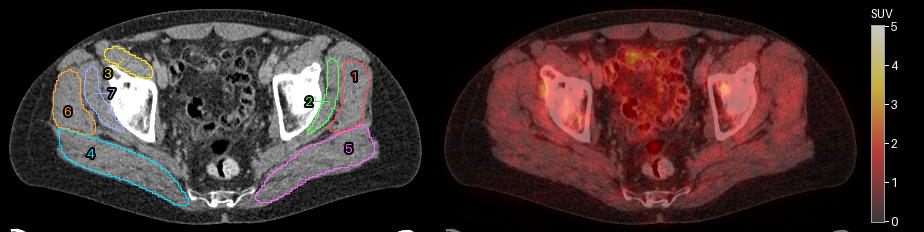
[18F]FDG PET/CT, axial view; CT on the left, PET fused with CT on the right.
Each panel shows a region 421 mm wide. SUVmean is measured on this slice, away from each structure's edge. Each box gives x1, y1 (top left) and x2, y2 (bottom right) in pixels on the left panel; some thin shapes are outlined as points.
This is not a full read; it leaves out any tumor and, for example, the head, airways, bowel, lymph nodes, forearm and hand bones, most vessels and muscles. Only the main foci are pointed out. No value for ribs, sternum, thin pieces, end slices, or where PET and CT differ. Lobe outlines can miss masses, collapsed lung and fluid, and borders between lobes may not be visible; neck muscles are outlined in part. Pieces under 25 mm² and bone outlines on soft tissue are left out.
Pelvic level.
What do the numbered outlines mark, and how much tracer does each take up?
1: left gluteus medius, SUVmean 1.3
2: left gluteus minimus, SUVmean 1.3
3: right iliopsoas, SUVmean 1.1
4: right gluteus maximus, SUVmean 0.8
5: left gluteus maximus, SUVmean 0.8
6: right gluteus medius, SUVmean 1.0
7: right gluteus minimus, SUVmean 1.2
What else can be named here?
Left external iliac or femoral artery: x1=269 y1=54 x2=278 y2=63
Right external iliac or femoral artery: x1=153 y1=60 x2=158 y2=68
Left external iliac or femoral vein: x1=258 y1=61 x2=271 y2=83
Right external iliac or femoral vein: x1=158 y1=66 x2=168 y2=87
Left iliopsoas: x1=278 y1=40 x2=323 y2=71; SUVmean 1.1
Left ilium and acetabulum: x1=272 y1=63 x2=320 y2=139; SUVmean 1.4
Right ilium and acetabulum: x1=105 y1=66 x2=157 y2=140; SUVmean 1.6
Sacrum: x1=189 y1=189 x2=254 y2=207; SUVmean 0.9